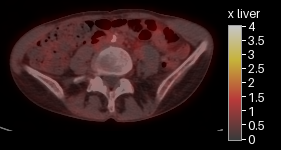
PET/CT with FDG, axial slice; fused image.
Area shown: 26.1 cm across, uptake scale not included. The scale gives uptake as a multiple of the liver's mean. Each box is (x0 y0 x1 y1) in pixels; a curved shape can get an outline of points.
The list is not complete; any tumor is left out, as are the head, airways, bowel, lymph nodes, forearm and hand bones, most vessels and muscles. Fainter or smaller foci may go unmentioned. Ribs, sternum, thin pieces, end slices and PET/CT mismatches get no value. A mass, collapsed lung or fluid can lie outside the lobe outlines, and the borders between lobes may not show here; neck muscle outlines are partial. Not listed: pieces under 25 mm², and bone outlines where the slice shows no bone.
Level of the iliac crests.
Left deep back muscles, (118 95 154 120), mean uptake 0.3 times the liver's. Right deep back muscles (65 92 106 118): mean uptake 0.4 times the liver's. Left psoas (137 46 158 73): mean uptake 0.3 times the liver's. Right psoas (70 45 92 72): mean uptake 0.4 times the liver's. Left ilium: outline 203,41 207,43 205,49 174,80 159,100 157,91 162,82. Right ilium at outline 25,66 55,81 63,95 58,97 45,84 29,73. Vertebrae (parts of two levels) at (99 47 131 74) and (74 76 101 91) and (120 79 133 92) and outline 97,85 104,86 108,92 123,85 128,91 119,94 114,99 113,110 110,111 108,108 109,101 106,96 98,90 93,90.